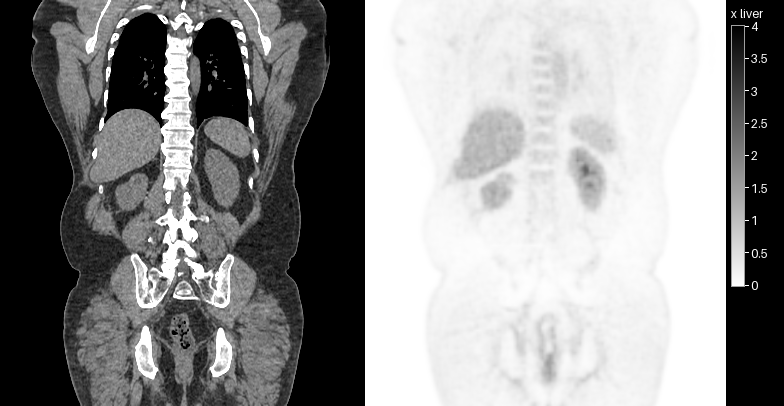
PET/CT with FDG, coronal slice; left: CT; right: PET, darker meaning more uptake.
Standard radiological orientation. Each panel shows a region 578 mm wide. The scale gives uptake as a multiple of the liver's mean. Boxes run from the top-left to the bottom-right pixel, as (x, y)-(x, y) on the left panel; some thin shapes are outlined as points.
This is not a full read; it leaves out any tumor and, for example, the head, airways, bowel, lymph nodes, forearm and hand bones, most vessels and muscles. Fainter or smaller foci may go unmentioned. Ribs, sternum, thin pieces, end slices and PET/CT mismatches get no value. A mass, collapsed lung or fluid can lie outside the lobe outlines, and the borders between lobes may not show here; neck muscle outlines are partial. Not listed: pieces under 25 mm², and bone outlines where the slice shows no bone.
The plane lies in the back part of the trunk.
Left kidney, (204, 150)-(239, 207), mean uptake 1.3 times the liver's. The right kidney is at (115, 174)-(146, 210), mean uptake 1.0 times the liver's. Liver, (90, 110)-(160, 184), here 1.0 times the whole liver's mean. Left lower lobe, (193, 34)-(247, 127), mean uptake 0.3 times the liver's. Right lower lobe (105, 37)-(165, 127): mean uptake 0.3 times the liver's. Left upper lobe outline (217, 19) (230, 26) (239, 50) (242, 69) (226, 46) (200, 33) (205, 23) (216, 21): mean uptake 0.3 times the liver's. Right upper lobe, (119, 15)-(165, 46), mean uptake 0.2 times the liver's. Spleen, (204, 119)-(249, 157), mean uptake 0.7 times the liver's. Aorta at (189, 57)-(200, 97). The left deep back muscles are at (195, 221)-(222, 258) and (186, 0)-(203, 20), mean uptake 0.2 times the liver's. Right deep back muscles, (163, 0)-(179, 17), mean uptake 0.3 times the liver's. Left gluteus maximus, (236, 290)-(286, 405), mean uptake 0.2 times the liver's. The right gluteus maximus is at (80, 292)-(126, 405), mean uptake 0.2 times the liver's. The left gluteus medius is at (232, 258)-(255, 310), mean uptake 0.1 times the liver's. Right gluteus medius (112, 256)-(135, 310): mean uptake 0.1 times the liver's. The left psoas is at (194, 179)-(196, 182). Right psoas (147, 173)-(162, 214): mean uptake 0.2 times the liver's. Left ilium (214, 255)-(233, 307): mean uptake 0.1 times the liver's. Left hip bone (210, 328)-(231, 377): mean uptake 0.1 times the liver's. The right hip bone is at (135, 325)-(156, 379), mean uptake 0.2 times the liver's. The right ilium is at (132, 254)-(154, 307), mean uptake 0.1 times the liver's. Sacrum, (149, 268)-(174, 305) and (192, 271)-(215, 304) and (173, 281)-(199, 299), mean uptake 0.1 times the liver's. Left scapula: outline (244, 0) (247, 0) (251, 4) (256, 13) (261, 33) (268, 37) (268, 53) (265, 53) (263, 49) (263, 44) (258, 33) (256, 16). The right scapula is at outline (107, 0) (111, 0) (98, 23) (96, 40) (91, 52) (88, 53) (86, 50) (86, 43) (95, 33) (98, 19). Vertebrae (parts of 16 levels) (181, 0)-(185, 9) and (175, 13)-(191, 22) and (169, 19)-(181, 28) and (185, 25)-(193, 31) and (166, 38)-(186, 52) and (168, 54)-(185, 68) and (166, 67)-(186, 81) and (169, 82)-(187, 96) and (168, 98)-(187, 112) and (166, 114)-(190, 128) and (163, 130)-(191, 147) and (163, 150)-(190, 168) and (163, 170)-(190, 188) and (166, 192)-(170, 203) and (183, 192)-(191, 206) and (155, 208)-(195, 239) and (182, 217)-(185, 220) and (203, 217)-(208, 220) and (192, 229)-(197, 241) and outline (167, 230) (169, 241) (172, 245) (177, 240) (182, 240) (193, 251) (193, 254) (186, 254) (182, 247) (178, 247) (175, 251) (174, 260) (170, 260) (167, 257) (170, 245) (163, 241) and (163, 254)-(179, 270) and (184, 258)-(201, 272): mean uptake 0.5 times the liver's. The right ribs are at (139, 6)-(150, 8) and (157, 15)-(168, 22) and (117, 19)-(128, 27) and (110, 34)-(118, 43) and (167, 35)-(170, 42) and (109, 48)-(114, 56) and (106, 67)-(109, 80) and (104, 89)-(107, 106) and (99, 117)-(103, 129) and (93, 148)-(96, 157) and (99, 185)-(103, 192). Left ribs at (231, 21)-(241, 28) and (195, 23)-(202, 28) and (236, 32)-(245, 42) and (187, 37)-(191, 44) and (241, 47)-(247, 56) and (244, 63)-(248, 78) and (247, 89)-(251, 105) and (249, 117)-(252, 132) and (253, 150)-(257, 160) and (249, 177)-(251, 187).
Increased uptake in or close to the left kidney lies at (217, 166)-(223, 175); peak uptake 2.4 times the liver's mean.